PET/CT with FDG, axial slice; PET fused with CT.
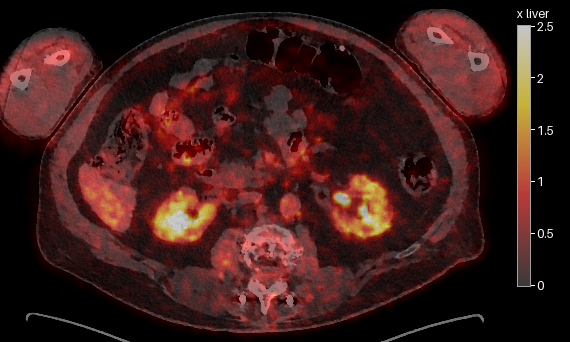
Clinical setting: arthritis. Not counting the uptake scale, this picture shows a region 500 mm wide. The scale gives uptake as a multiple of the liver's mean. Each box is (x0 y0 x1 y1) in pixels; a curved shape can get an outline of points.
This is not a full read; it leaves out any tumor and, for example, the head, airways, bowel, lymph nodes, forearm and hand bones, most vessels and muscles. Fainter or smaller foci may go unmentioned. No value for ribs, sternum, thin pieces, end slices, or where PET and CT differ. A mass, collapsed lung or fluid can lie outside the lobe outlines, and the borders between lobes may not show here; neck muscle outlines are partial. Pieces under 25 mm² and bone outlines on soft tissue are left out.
Abdominal level.
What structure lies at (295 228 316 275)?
Left psoas, mean uptake 0.5 times the liver's.
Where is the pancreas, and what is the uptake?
At (226 162 260 187); mean uptake 0.5 times the liver's.
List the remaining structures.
Vertebrae (parts of two levels): (242 224 295 258) and (247 276 255 289) and (279 279 287 290) and (252 282 283 310); mean uptake 0.6 times the liver's
Left kidney: (335 175 389 235); mean uptake 1.5 times the liver's
Inferior vena cava: (238 192 261 201)
Right deep back muscles: (175 279 239 315) and (246 310 256 318); mean uptake 0.3 times the liver's
Aorta: (279 193 300 215); mean uptake 0.9 times the liver's
Left deep back muscles: (297 273 350 313) and (272 310 280 318); mean uptake 0.4 times the liver's
Right kidney: (153 187 214 241); mean uptake 1.8 times the liver's
Liver: (78 164 134 230); mean uptake on this slice 1.0 times the whole liver's mean
Right psoas: (212 230 237 276); mean uptake 0.8 times the liver's
Increased uptake in or close to the left kidney lies at (334 193 349 204) and (360 204 380 229); highest among them: peak above 2.5 times the liver's mean, the top of the scale. Increased uptake in or close to the right kidney lies at (161 204 202 237); peak above 2.5 times the liver's mean, the top of the scale.